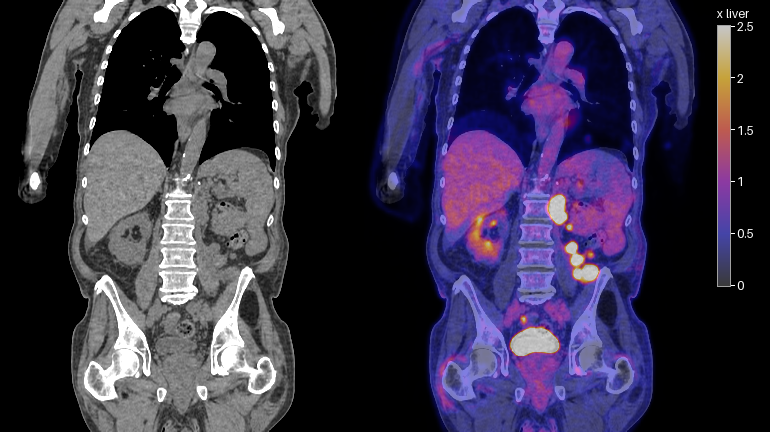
PET/CT with FDG, coronal slice; CT on the left, PET fused with CT on the right.
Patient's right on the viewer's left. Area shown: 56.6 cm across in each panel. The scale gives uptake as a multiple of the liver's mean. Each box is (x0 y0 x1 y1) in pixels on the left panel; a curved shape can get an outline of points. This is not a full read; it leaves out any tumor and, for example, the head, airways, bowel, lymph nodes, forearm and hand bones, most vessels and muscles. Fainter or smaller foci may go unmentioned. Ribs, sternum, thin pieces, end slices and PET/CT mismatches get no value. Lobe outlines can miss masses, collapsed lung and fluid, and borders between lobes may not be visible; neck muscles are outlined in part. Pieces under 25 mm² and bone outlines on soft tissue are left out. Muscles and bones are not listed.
The plane lies in the middle of the trunk.
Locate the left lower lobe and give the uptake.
At (199 82 273 169); mean uptake 0.2 times the liver's.
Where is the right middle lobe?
At (138 94 149 103).
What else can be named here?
Right iliac vein: (154 297 162 321); mean uptake 1.0 times the liver's
Left iliac artery: (206 306 211 318)
Pulmonary artery: (209 73 226 93) and (155 88 159 90); mean uptake 1.0 times the liver's
Right upper lobe: (103 9 182 91); mean uptake 0.2 times the liver's
Right iliac artery: (147 306 154 327); mean uptake 0.9 times the liver's
Right kidney: (109 214 150 264)
Stomach: (201 163 220 176); mean uptake 0.9 times the liver's
Aorta: (180 119 205 175) and (196 42 214 85); mean uptake 0.9 times the liver's
Right adrenal gland: (155 186 161 194)
Left upper lobe: (197 13 268 85); mean uptake 0.2 times the liver's
Right lower lobe: (90 85 176 167) and (151 82 160 87); mean uptake 0.3 times the liver's
Spleen: (212 151 273 220); mean uptake 0.8 times the liver's
Urinary bladder: (156 338 195 361); peak above 2.5 times the liver's mean, the top of the scale
Liver: (83 132 165 244); here 1.1 times the whole liver's mean
Left iliac vein: (186 302 208 326); mean uptake 1.0 times the liver's
Left atrium: (170 94 197 119); mean uptake 1.0 times the liver's
Increased uptake in or close to the urinary bladder lies at (152 328 200 355); peak above 2.5 times the liver's mean, the top of the scale. Increased uptake in or close to the right kidney lies at (119 217 124 223), (127 242 132 246) and (134 221 136 225); highest among them: peak above 2.5 times the liver's mean, the top of the scale.
Focal uptake at the edge of the left psoas, at (208 242 225 266): peak above 2.5 times the liver's mean, the top of the scale.
There is also increased uptake at (164 318 167 320) (peak above 2.5 times the liver's mean, the top of the scale), outside the named organs. Uptake is also increased at (190 195 208 223) and (215 265 240 280) (brightest of these: peak above 2.5 times the liver's mean, the top of the scale).